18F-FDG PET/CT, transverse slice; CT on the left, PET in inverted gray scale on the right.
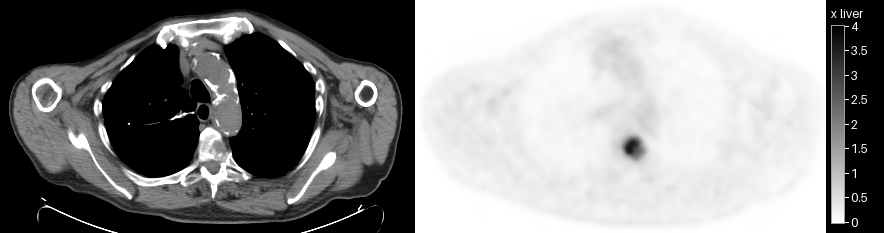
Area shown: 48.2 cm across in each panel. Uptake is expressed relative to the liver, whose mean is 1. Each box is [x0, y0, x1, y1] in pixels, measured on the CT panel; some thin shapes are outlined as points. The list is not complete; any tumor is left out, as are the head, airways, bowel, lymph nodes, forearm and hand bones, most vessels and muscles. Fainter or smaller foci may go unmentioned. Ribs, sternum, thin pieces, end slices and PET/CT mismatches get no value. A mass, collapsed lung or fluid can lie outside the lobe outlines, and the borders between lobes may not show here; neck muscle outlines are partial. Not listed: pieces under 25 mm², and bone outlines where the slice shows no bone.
Chest.
Structures:
Lower lobe of the left lung: [232, 147, 287, 176]
Lower lobe of the right lung: outline 194,145 193,153 189,160 180,169 166,175 153,175 169,170 176,165 183,153
Upper lobe of the left lung: [226, 34, 314, 169]; about 0.1 x liver
Upper lobe of the right lung: [103, 45, 198, 175]; about 0.2 x liver
Aorta: [195, 53, 241, 135]; about 0.6 x liver
Left paraspinal muscles: [218, 182, 250, 199]; about 0.3 x liver
Right paraspinal muscles: [178, 180, 209, 198]; about 0.3 x liver
Left clavicle: [224, 31, 233, 41]
Right clavicle: [179, 35, 189, 46]
Left humerus: [355, 80, 376, 106]; about 0.2 x liver
Right humerus: [32, 78, 61, 111]; about 0.4 x liver
Left scapula: outline 329,152 335,154 332,163 320,170 311,179 299,198 289,202 289,199 293,198 305,185 324,156
Right scapula: outline 69,131 76,136 80,134 84,136 99,166 116,184 124,188 130,197 109,181 84,148 79,148 72,142
Sternum: [176, 17, 233, 37]
Vertebrae (parts of three levels): [202, 127, 218, 134] and [199, 135, 227, 161] and outline 222,164 227,170 236,172 245,179 240,182 219,181 203,176 192,183 182,184 182,180 189,175 200,175 202,167 214,176 and [208, 179, 218, 196]
Right ribs: [157, 35, 165, 48] and [121, 55, 133, 70] and [101, 82, 110, 93] and [95, 100, 100, 115] and [99, 126, 110, 151] and outline 195,165 183,178 155,185 139,184 127,172 143,179 158,179 178,174
Left ribs: [279, 41, 295, 55] and [304, 63, 315, 74] and [316, 80, 323, 93] and [316, 98, 322, 114] and [299, 130, 318, 167] and [226, 154, 246, 174]
A focus of increased uptake lies at the edge of the spine, at [208, 136, 229, 156]; up to 3.7 x liver. Uptake next to a vertebra can come from degenerative change or muscle, though infection, inflammation or a tumor can look alike.